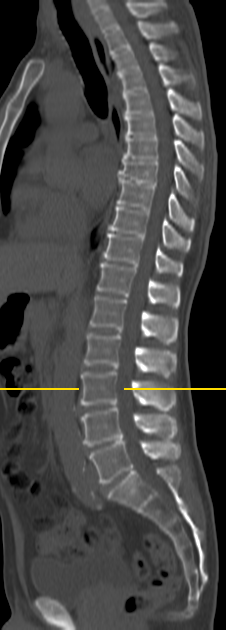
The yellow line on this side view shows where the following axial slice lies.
The line runs through the body of L3.
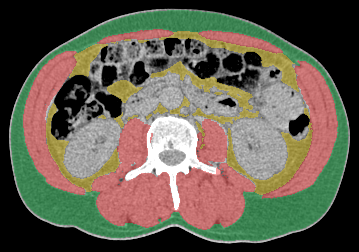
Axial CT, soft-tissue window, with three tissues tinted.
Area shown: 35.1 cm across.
Cross-sectional areas at the third lumbar vertebra:
Green: subcutaneous fat, 140 cm²
Red: skeletal muscle, 171 cm²
Yellow: visceral fat, 66 cm²